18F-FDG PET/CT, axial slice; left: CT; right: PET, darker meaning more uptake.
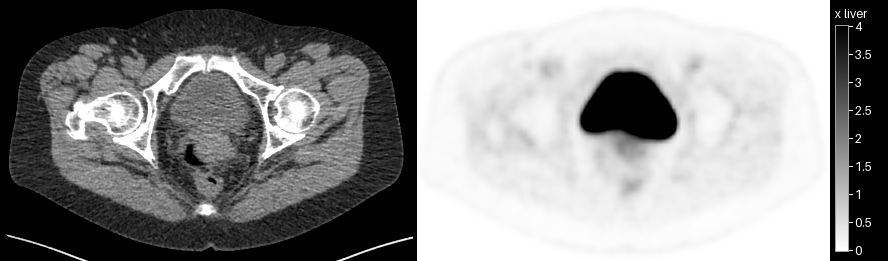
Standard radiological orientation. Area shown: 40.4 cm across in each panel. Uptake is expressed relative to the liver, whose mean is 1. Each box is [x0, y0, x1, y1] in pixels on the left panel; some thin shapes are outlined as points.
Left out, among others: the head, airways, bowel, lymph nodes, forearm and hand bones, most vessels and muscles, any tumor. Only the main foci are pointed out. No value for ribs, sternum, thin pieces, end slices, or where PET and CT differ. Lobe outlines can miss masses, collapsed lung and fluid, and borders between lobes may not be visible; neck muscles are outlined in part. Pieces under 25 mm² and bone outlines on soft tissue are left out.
Pelvis.
Outlined structures:
Urinary bladder: [178, 72, 247, 120]; peak above 4 times the liver's mean, the top of the scale
Left femoral artery: [277, 53, 285, 65]
Left femoral vein: [265, 58, 279, 74]
Right femoral vein: [131, 63, 140, 69]
Left gluteus maximus: outline 355,132 359,135 361,148 356,166 347,177 254,219 232,217 232,207 249,187 283,170 324,163; mean uptake 0.3 times the liver's
Right gluteus maximus: outline 58,143 67,144 84,160 116,167 162,184 176,198 182,214 177,219 163,219 78,185 58,168 55,160; mean uptake 0.3 times the liver's
Left gluteus medius: [317, 118, 356, 157]; mean uptake 0.4 times the liver's
Right gluteus medius: [68, 138, 82, 149]
Left gluteus minimus: outline 332,104 336,109 333,122 322,133 321,137 311,142 312,135 325,119
Left iliopsoas: [283, 61, 316, 85]; mean uptake 0.3 times the liver's
Right iliopsoas: [94, 67, 123, 88]; mean uptake 0.3 times the liver's
Left hip bone: outline 212,55 234,57 240,68 252,77 282,87 277,96 268,101 268,116 274,123 276,118 283,127 302,130 304,136 260,159 268,142 260,106 232,75 208,69; mean uptake 0.5 times the liver's
Right hip bone: outline 180,55 200,55 204,68 189,74 176,91 170,94 161,92 157,98 150,135 154,157 151,163 130,146 115,142 114,138 118,133 134,129 140,120 145,119 148,101 143,90 164,77; mean uptake 0.5 times the liver's
Coccyx or lowest sacrum: [198, 203, 214, 214]
Left femur: [274, 88, 320, 132]; mean uptake 0.2 times the liver's
Right femur: [65, 91, 142, 139]; mean uptake 0.3 times the liver's
On PET there is increased uptake at [162, 70, 260, 142], in or next to the urinary bladder (peak above 4 times the liver's mean, the top of the scale). The bladder's uptake reaches beyond its CT outline.